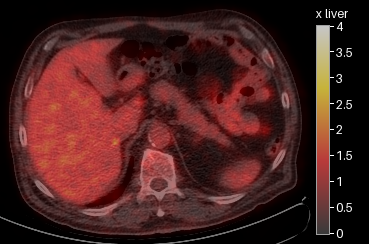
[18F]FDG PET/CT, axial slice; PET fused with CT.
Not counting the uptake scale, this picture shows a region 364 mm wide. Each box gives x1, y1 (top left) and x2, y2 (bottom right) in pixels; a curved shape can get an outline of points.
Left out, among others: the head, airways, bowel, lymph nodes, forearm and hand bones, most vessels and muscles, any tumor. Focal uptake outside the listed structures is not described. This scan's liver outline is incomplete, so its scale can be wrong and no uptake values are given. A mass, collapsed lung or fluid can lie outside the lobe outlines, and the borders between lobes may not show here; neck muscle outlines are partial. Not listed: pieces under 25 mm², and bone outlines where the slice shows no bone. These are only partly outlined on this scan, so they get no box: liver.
Lower chest and upper abdomen.
Right lower lobe at outline 131,158 133,158 133,165 129,179 119,197 110,202 90,206 90,203 115,190 125,179. Pancreas: outline 160,80 177,87 188,102 195,105 208,122 216,125 218,131 231,144 219,143 190,130 185,119 172,104 154,99 152,87. The spleen is at x1=218 y1=159 x2=261 y2=189. The stomach is at x1=116 y1=63 x2=144 y2=88. Aorta: x1=148 y1=126 x2=168 y2=145 and x1=156 y1=140 x2=168 y2=148. Inferior vena cava at x1=120 y1=126 x2=134 y2=139. The portal and splenic vein is at x1=178 y1=117 x2=188 y2=127. The left deep back muscles are at x1=164 y1=197 x2=213 y2=219. Right deep back muscles at x1=111 y1=199 x2=155 y2=223. Vertebrae (parts of two levels) at x1=137 y1=150 x2=183 y2=202 and x1=157 y1=209 x2=163 y2=216. Right ribs at x1=25 y1=79 x2=32 y2=97 and x1=20 y1=126 x2=25 y2=146 and x1=35 y1=181 x2=51 y2=197 and x1=82 y1=201 x2=121 y2=215. Left ribs at x1=265 y1=58 x2=273 y2=67 and x1=282 y1=92 x2=288 y2=109 and x1=271 y1=149 x2=284 y2=169 and x1=208 y1=194 x2=243 y2=203.